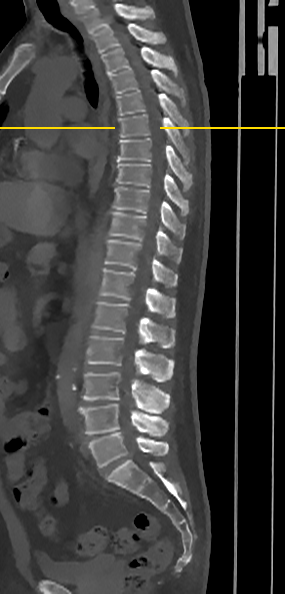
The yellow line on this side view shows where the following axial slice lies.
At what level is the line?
Level: T6.
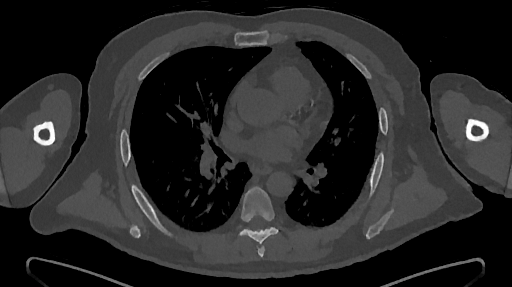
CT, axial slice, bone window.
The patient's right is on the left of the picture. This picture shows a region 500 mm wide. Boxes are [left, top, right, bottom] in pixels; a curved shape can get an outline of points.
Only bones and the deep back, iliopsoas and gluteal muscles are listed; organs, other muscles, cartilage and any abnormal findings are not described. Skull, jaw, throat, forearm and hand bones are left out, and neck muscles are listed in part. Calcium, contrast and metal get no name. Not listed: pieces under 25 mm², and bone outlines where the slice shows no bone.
[{"structure": "part of T5", "location": "[258, 246, 263, 256]"}, {"structure": "T6", "location": "[241, 187, 273, 222] and [238, 227, 279, 242]"}, {"structure": "left rib 4", "location": "[348, 55, 371, 79]"}, {"structure": "left rib 5", "location": "[380, 109, 387, 136]"}, {"structure": "left rib 6", "location": "outline 380,154 382,154 382,169 380,170 379,179 370,199 363,205 368,200 369,180 371,179 375,161"}, {"structure": "right rib 4", "location": "[137, 54, 166, 82]"}, {"structure": "right rib 5", "location": "[121, 130, 130, 168]"}, {"structure": "right rib 6", "location": "outline 132,187 136,187 145,197 156,212 160,223 176,239 163,233 146,216 135,199"}, {"structure": "sternum", "location": "[234, 30, 268, 45]"}, {"structure": "left humerus", "location": "[467, 119, 489, 142]"}, {"structure": "right humerus", "location": "[32, 120, 56, 145]"}, {"structure": "left scapula", "location": "[367, 211, 390, 236]"}, {"structure": "right scapula", "location": "[130, 226, 139, 236]"}, {"structure": "left paraspinal muscles", "location": "[266, 237, 308, 257]"}, {"structure": "right paraspinal muscles", "location": "[209, 238, 256, 259]"}]